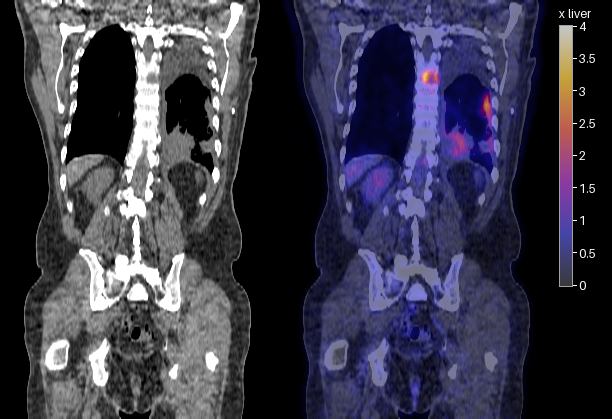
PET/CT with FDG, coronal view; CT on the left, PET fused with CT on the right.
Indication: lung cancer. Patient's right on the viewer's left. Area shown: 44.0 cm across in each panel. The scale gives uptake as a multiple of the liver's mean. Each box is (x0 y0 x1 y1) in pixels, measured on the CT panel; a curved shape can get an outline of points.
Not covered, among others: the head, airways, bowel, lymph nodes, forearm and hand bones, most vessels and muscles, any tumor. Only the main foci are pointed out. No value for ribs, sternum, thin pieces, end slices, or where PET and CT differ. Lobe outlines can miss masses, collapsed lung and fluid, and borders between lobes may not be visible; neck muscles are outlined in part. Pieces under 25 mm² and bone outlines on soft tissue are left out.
The plane lies in the back part of the trunk.
[{"structure": "right kidney", "location": "(81 166 112 202)", "uptake": "mean uptake 1.1 times the liver's"}, {"structure": "liver", "location": "(67 153 102 183)", "uptake": "here 0.9 times the whole liver's mean"}, {"structure": "right lower lobe", "location": "(66 53 134 165)", "uptake": "mean uptake 0.3 times the liver's"}, {"structure": "right upper lobe", "location": "(79 25 131 71)", "uptake": "mean uptake 0.3 times the liver's"}, {"structure": "spleen", "location": "(195 172 204 183)"}, {"structure": "left deep back muscles", "location": "(142 197 180 265) and (153 0 169 27)", "uptake": "mean uptake 0.3 times the liver's"}, {"structure": "right deep back muscles", "location": "(103 216 129 259) and (127 0 145 24)", "uptake": "mean uptake 0.4 times the liver's"}, {"structure": "left gluteus maximus", "location": "(169 281 229 418)", "uptake": "mean uptake 0.2 times the liver's"}, {"structure": "right gluteus maximus", "location": "(44 291 75 334) and (53 385 77 418)", "uptake": "mean uptake 0.3 times the liver's"}, {"structure": "left gluteus medius", "location": "(181 260 202 296)", "uptake": "mean uptake 0.3 times the liver's"}, {"structure": "right gluteus medius", "location": "(64 256 88 309)", "uptake": "mean uptake 0.3 times the liver's"}, {"structure": "left ilium", "location": "(165 253 183 309)", "uptake": "mean uptake 0.5 times the liver's"}, {"structure": "left ischium", "location": "(169 363 177 380)"}, {"structure": "left hip bone", "location": "(165 344 166 349)"}, {"structure": "right ilium", "location": "(80 250 107 309)", "uptake": "mean uptake 0.5 times the liver's"}, {"structure": "right hip bone", "location": "(89 338 107 387)", "uptake": "mean uptake 0.5 times the liver's"}, {"structure": "sacrum", "location": "(102 269 128 305) and (146 275 166 309) and (127 285 147 299)", "uptake": "mean uptake 0.6 times the liver's"}, {"structure": "left clavicle", "location": "(211 0 214 2)"}, {"structure": "right clavicle", "location": "(67 0 82 5)"}, {"structure": "left femur", "location": "(206 353 217 371)"}, {"structure": "right femur", "location": "(45 341 68 371)", "uptake": "mean uptake 0.2 times the liver's"}, {"structure": "left scapula", "location": "outline 232,3 238,3 238,5 239,6 241,6 241,12 240,13 239,18 237,19 237,21 236,22 235,27 233,28 233,30 232,30 231,31 231,33 229,34 229,37 227,37 225,41 225,46 226,47 226,49 228,50 228,52 229,53 229,62 227,63 227,71 226,72 226,80 224,84 224,87 223,88 222,93 220,93 220,88 221,87 221,84 222,83 222,81 223,80 224,75 226,71 226,69 227,68 227,56 226,55 226,50 224,46 224,41 222,40 222,38 221,37 209,37 209,34 208,33 205,33 205,28 208,28 208,30 209,31 215,31 215,33 216,34 223,34 224,33 224,31 226,31 227,30 227,28 229,24 230,19 231,18 231,6 232,5", "uptake": "mean uptake 0.3 times the liver's"}, {"structure": "right scapula", "location": "outline 61,22 66,22 71,28 75,28 76,25 81,25 83,28 83,30 74,30 73,33 69,33 61,50 62,68 57,78 56,90 59,102 63,106 63,112 59,112 56,96 56,75 61,62 and (42 0 60 5)", "uptake": "mean uptake 0.3 times the liver's"}, {"structure": "vertebrae (parts of 17 levels)", "location": "(147 6 150 12) and (146 16 152 24) and (130 22 169 40) and (138 38 144 46) and (154 38 162 46) and (137 53 156 71) and (137 69 158 83) and (137 84 158 99) and (136 100 158 115) and (135 116 156 133) and (132 131 156 152) and (129 150 139 168) and (147 153 153 165) and (126 169 131 180) and (147 172 152 183) and (117 188 145 215) and (145 188 152 199) and (120 203 125 215) and (105 206 109 215) and (132 216 138 234) and (133 231 138 243) and (133 247 140 262) and (116 256 123 265) and (124 263 153 274)", "uptake": "mean uptake 0.9 times the liver's outside the foci"}, {"structure": "right ribs", "location": "(121 22 129 30) and (84 31 93 40) and (132 38 136 46) and (75 50 82 58) and (135 50 139 58) and (72 66 77 74) and (70 81 77 93) and (69 100 75 115) and (64 125 70 137) and (61 147 65 162) and (61 175 64 190) and (67 203 71 215)"}, {"structure": "left ribs", "location": "(171 25 206 40) and (165 38 172 46) and (203 47 213 55) and (156 50 161 58) and (208 63 215 71) and (212 78 218 90) and (213 97 218 108) and (213 116 218 130) and (158 134 159 140) and (215 141 220 155) and (155 153 158 165) and (213 169 218 180) and (154 178 158 183) and (200 194 205 202)"}]
There is a focus of increased uptake in the spine (peak uptake 3.2 times the liver's mean), at (143 69 152 83). A focus of increased uptake lies in the chest, left of the midline, next to a left rib, at (201 94 213 121); peak uptake 2.9 times the liver's mean. There is a focus of increased uptake at the edge of the spine (peak uptake 2.3 times the liver's mean), at (154 72 160 83). A focus of increased uptake lies in the chest, left of the midline, at (170 134 186 146); peak uptake 2.1 times the liver's mean. At the edge of a vertebra, degenerative change or muscle can take up FDG; infection, inflammation or a tumor can look the same.